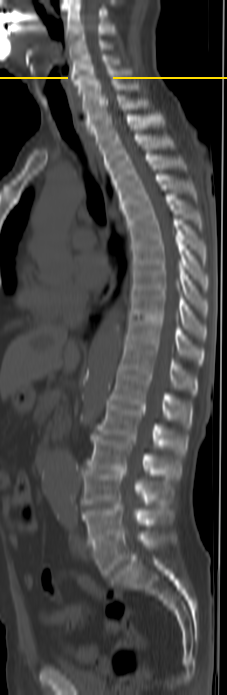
The yellow line on this side view shows where the following axial slice lies.
Level: C5.
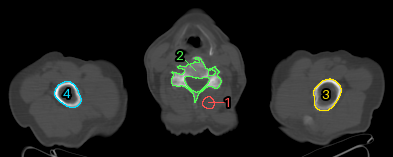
Axial CT, bone window.
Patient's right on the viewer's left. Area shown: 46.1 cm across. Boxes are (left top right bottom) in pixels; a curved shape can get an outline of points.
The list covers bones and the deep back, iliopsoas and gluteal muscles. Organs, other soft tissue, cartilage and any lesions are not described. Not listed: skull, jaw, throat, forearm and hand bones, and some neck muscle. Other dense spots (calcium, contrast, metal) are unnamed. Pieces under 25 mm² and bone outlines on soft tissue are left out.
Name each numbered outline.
1: left paraspinal muscles (part)
2: C5
3: left humerus
4: right humerus
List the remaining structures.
Left scapula: (306 117 310 121)